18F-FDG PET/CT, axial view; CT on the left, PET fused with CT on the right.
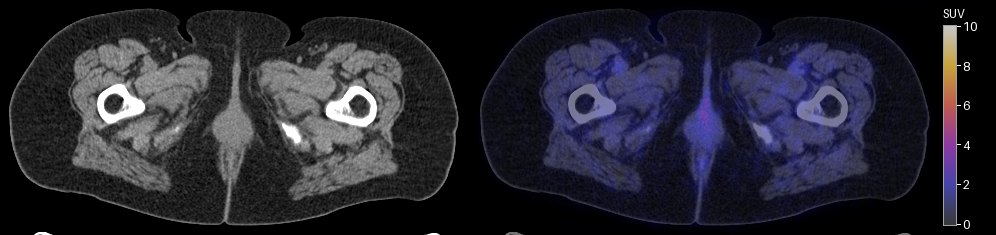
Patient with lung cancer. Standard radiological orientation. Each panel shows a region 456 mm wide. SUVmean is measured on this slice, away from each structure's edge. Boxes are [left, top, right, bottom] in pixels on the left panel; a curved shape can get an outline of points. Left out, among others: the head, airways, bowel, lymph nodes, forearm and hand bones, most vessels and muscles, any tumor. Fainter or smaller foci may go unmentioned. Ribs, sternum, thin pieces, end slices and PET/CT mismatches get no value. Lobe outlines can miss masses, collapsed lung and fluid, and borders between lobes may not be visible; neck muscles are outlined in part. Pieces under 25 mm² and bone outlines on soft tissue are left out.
Pelvis.
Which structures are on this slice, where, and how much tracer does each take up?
The left gluteus maximus is at [295, 142, 389, 196], SUVmean 0.8. Right gluteus maximus, [79, 136, 167, 189], SUVmean 0.7. Left inferior pubic (ischiopubic) ramus and ischium at [282, 123, 300, 142]. Left femur, [326, 86, 376, 126], SUVmean 0.7. Right femur [97, 84, 144, 123]: SUVmean 0.8.